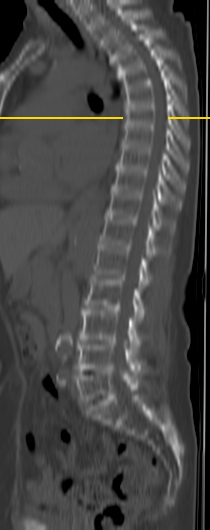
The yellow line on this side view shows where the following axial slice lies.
The line crosses the T7 vertebral body.
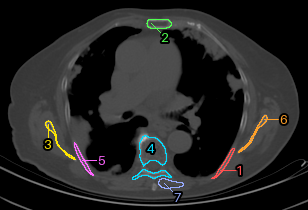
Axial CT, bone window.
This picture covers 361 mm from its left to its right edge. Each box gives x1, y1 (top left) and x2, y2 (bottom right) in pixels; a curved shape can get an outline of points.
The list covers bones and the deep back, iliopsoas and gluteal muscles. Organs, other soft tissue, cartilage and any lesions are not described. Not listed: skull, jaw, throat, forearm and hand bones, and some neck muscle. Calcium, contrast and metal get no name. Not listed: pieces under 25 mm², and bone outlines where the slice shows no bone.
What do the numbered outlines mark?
1: left rib 7
2: sternum
3: right scapula
4: T7
5: right rib 7
6: left scapula
7: left paraspinal muscles
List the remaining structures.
Part of T6: x1=152 y1=184 x2=156 y2=189
Left rib 3: x1=197 y1=25 x2=225 y2=51
Left rib 4: x1=239 y1=70 x2=246 y2=83
Left rib 5: x1=244 y1=93 x2=249 y2=104
Left rib 6: x1=240 y1=113 x2=246 y2=131
Right rib 4: x1=68 y1=55 x2=77 y2=68
Right rib 5: x1=61 y1=78 x2=66 y2=91
Right rib 6: x1=65 y1=103 x2=69 y2=123
Right paraspinal muscles: x1=126 y1=177 x2=150 y2=188